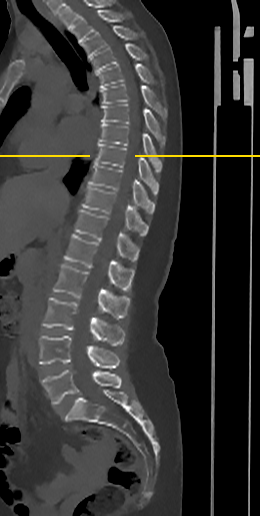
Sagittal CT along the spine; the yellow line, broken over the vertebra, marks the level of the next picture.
The line runs through the body of T9.
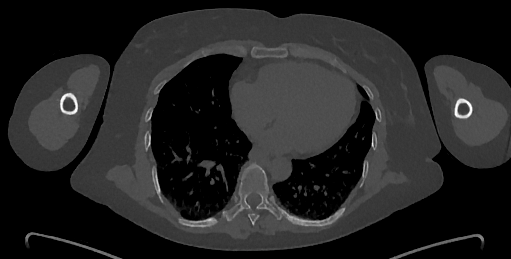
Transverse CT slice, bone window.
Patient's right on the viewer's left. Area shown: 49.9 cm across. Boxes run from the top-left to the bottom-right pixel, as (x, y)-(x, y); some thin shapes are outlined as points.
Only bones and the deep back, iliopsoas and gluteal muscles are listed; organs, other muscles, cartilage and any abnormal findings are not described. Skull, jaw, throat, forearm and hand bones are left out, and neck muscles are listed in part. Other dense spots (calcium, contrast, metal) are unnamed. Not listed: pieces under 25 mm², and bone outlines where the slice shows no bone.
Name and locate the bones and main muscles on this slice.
| Structure | Location |
|---|---|
| part of T8 | (249, 215)-(257, 224) |
| T9 vertebra | outline (249, 165) (257, 165) (265, 172) (267, 200) (279, 211) (280, 220) (268, 210) (257, 209) (261, 196) (256, 192) (245, 198) (250, 209) (241, 210) (231, 220) (226, 220) (226, 213) (240, 200) (241, 175) |
| left 5th rib | (364, 85)-(372, 98) |
| left 6th rib | (374, 108)-(381, 121) |
| left 7th rib | (371, 133)-(376, 149) |
| left 8th rib | (360, 160)-(367, 186) |
| left 9th rib | outline (270, 196) (276, 205) (290, 216) (303, 220) (327, 219) (340, 208) (346, 207) (332, 223) (305, 226) (283, 217) (270, 203) |
| right 5th rib | (154, 80)-(165, 93) |
| right 6th rib | (145, 108)-(152, 121) |
| right 7th rib | (145, 131)-(150, 149) |
| right 8th rib | (153, 167)-(162, 203) |
| right 9th rib | (177, 217)-(217, 226) and (222, 197)-(237, 217) |
| sternum | (251, 47)-(287, 57) |
| left humerus | (455, 98)-(472, 118) |
| right humerus | (59, 92)-(78, 115) |
| left deep back muscles | (257, 214)-(292, 232) |
| right deep back muscles | (219, 216)-(249, 233) |